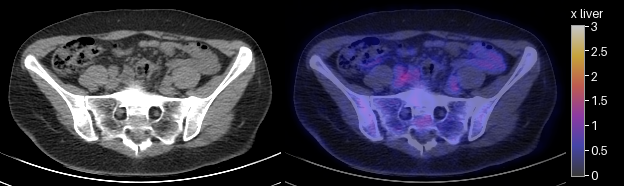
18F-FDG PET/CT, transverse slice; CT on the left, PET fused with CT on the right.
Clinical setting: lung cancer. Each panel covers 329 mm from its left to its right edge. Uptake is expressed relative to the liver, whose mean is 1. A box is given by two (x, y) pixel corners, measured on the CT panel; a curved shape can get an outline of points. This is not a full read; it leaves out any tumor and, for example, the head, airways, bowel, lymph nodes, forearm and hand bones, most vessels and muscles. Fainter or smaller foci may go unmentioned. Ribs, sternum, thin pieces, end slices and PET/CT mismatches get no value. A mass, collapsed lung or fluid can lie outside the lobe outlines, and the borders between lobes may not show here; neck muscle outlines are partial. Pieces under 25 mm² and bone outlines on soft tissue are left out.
Pelvis.
The left iliac artery is at (165, 76)-(170, 82). Right iliac artery at (108, 66)-(117, 76). The left iliac vein is at (160, 81)-(174, 94). Right iliac vein: (106, 77)-(117, 88). Left deep back muscles at (147, 145)-(163, 154). Right deep back muscles at (104, 139)-(131, 154). Left gluteus maximus outline (228, 116) (229, 124) (217, 138) (200, 145) (189, 145) (206, 129): mean uptake 0.2 times the liver's. The left gluteus medius is at outline (249, 69) (250, 79) (233, 106) (218, 121) (204, 124) (207, 113) (219, 95), mean uptake 0.2 times the liver's. Right gluteus medius outline (33, 74) (45, 81) (62, 99) (71, 114) (69, 122) (61, 117) (33, 81): mean uptake 0.3 times the liver's. Left psoas, (171, 66)-(198, 88), mean uptake 0.3 times the liver's. Left iliacus: outline (230, 66) (224, 79) (210, 92) (201, 96) (194, 93) (211, 79) (222, 74). Right psoas, (80, 66)-(108, 88), mean uptake 0.3 times the liver's. Right iliacus at (51, 75)-(83, 94). Left ilium, outline (243, 47) (249, 49) (250, 61) (209, 104) (196, 135) (184, 140) (186, 117) (192, 105) (191, 97) (202, 99) (211, 95) (230, 72), mean uptake 0.6 times the liver's. Right ilium outline (29, 55) (34, 57) (60, 87) (84, 98) (83, 104) (96, 139) (86, 140) (77, 133) (66, 101) (47, 81) (26, 67) (25, 59): mean uptake 0.7 times the liver's. Sacrum, (85, 86)-(191, 154), mean uptake 0.6 times the liver's.